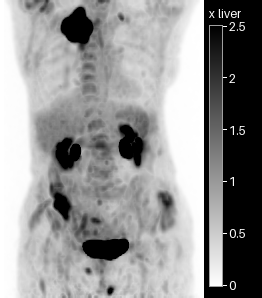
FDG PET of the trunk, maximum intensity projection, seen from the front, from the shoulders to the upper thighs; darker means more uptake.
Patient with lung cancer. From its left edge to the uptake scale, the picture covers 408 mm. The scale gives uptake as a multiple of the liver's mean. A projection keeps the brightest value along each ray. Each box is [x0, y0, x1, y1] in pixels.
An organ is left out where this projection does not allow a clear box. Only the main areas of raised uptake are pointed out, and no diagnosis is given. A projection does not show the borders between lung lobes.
Liver, [36, 92, 146, 165], projected value about 1.3 x the liver's mean. The left kidney is at [112, 119, 150, 175], peak above 2.5 times the liver's mean, the top of the scale. Right kidney [48, 137, 82, 190]: peak above 2.5 times the liver's mean, the top of the scale. The urinary bladder is at [81, 237, 129, 260], peak above 2.5 times the liver's mean, the top of the scale.
An area of increased uptake lies in the chest, right of the midline, covering [59, 7, 94, 53]; peak above 2.5 times the liver's mean, the top of the scale. There is a focus of increased uptake in the region below the hip bones, left of the midline (peak above 2.5 times the liver's mean, the top of the scale), at [107, 287, 113, 295]. A focus of increased uptake lies over the left gluteus medius, at [161, 194, 170, 208]; peak uptake 2.3 times the liver's mean. Focal uptake in the right arm or shoulder, at [39, 0, 50, 13]: peak uptake 2.0 times the liver's mean. Focal uptake in the chest, left of the midline, at [117, 12, 124, 20]: peak uptake 2.0 times the liver's mean. There is a focus of increased uptake in the lower neck, near the midline (peak uptake 1.9 times the liver's mean), at [95, 0, 105, 5].
Further increased uptake at [53, 190, 71, 220] and [91, 217, 100, 223] (brightest of these: peak above 2.5 times the liver's mean, the top of the scale) lies outside the named organs, though on this projection it may overlap them.